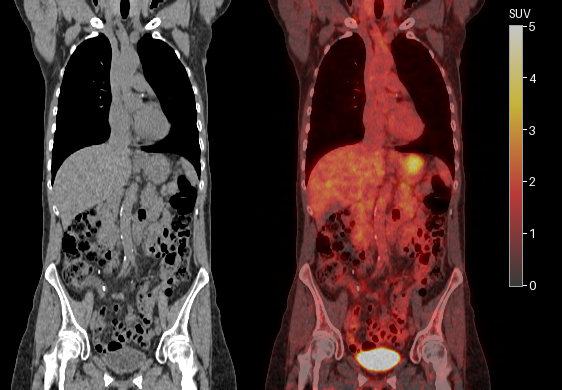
FDG PET/CT, coronal view; left: CT; right: fused PET/CT.
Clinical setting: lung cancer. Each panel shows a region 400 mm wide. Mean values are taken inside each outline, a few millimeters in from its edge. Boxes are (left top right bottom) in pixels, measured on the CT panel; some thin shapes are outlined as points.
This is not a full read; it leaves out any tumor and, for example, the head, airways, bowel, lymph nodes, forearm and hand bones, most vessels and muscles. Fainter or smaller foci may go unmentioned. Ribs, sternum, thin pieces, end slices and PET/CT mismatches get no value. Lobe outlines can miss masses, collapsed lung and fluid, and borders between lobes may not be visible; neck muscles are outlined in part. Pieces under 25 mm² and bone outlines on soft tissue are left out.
The plane lies in the middle of the trunk.
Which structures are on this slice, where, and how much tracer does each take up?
Structures:
Urinary bladder: (103 347 144 370); peak above SUV 5, the top of the scale
Liver: (53 144 130 228); SUVmean 2.0
Left lower lobe: (142 112 199 175); SUVmean 0.4
Right lower lobe: (51 109 109 181); SUVmean 0.4
Right middle lobe: (57 92 110 123); SUVmean 0.4
Left upper lobe: (138 36 195 121); SUVmean 0.4
Right upper lobe: (60 36 110 93); SUVmean 0.4
Pancreas: (140 186 154 205) and (162 186 171 192); SUVmean 1.9
Spleen: (181 159 196 183); SUVmean 1.6
Stomach: (138 154 170 183) and (150 195 163 209); SUVmean 2.7; within 1 cm of its outline or inside it: peak SUV 4.3 in this picture
Left thyroid lobe: (128 0 136 16); SUVmean 1.6
Right thyroid lobe: (111 0 120 20); SUVmean 1.9
Myocardium: outline 147,103 159,105 170,120 170,132 163,140 157,143 147,143 136,134 136,127 134,126 136,122 140,132 146,137 160,137 166,128 164,118 160,112 151,106 147,106
Right atrium: (107 99 132 138); SUVmean 1.5
Left ventricle: (136 105 165 136); SUVmean 1.7
Aorta: (117 52 139 108) and (119 184 135 258); SUVmean 1.6
Left iliac artery: (154 317 158 325)
Left common iliac artery: (131 257 133 263)
Right common iliac artery: (120 257 128 273)
Right iliac artery: (92 311 95 318)
Left external iliac or femoral vein: (154 324 160 335)
Right iliac vein: (89 319 95 329)
Inferior vena cava: (106 180 121 216) and (108 131 127 153) and (114 227 118 237); SUVmean 1.6
Pulmonary artery: (131 73 148 91); SUVmean 1.6
Left gluteus medius: (197 285 208 348); SUVmean 0.7
Right gluteus medius: (35 289 52 350); SUVmean 0.7
Left gluteus minimus: (189 298 200 350); SUVmean 0.7
Right gluteus minimus: (49 287 60 338); SUVmean 0.7
Left iliopsoas: outline 192,283 191,291 180,310 177,311 173,323 167,329 162,329 158,312 159,296 163,296 166,305 170,307 185,293 and (175 375 181 387); SUVmean 0.6
Right iliopsoas: (63 289 91 327) and (65 373 69 385); SUVmean 0.7
Left ilium and acetabulum: outline 200,268 204,268 207,274 207,282 196,291 188,309 185,324 187,340 175,340 172,342 165,361 160,363 155,357 159,341 164,332 170,330 177,320 178,313 196,282; SUVmean 1.1
Left pubic bone: (131 375 141 387)
Right ilium and acetabulum: outline 51,262 55,266 57,280 69,304 74,321 84,330 88,339 88,357 85,359 82,359 81,349 79,350 75,340 63,338 59,335 63,321 61,300 56,289 45,278 45,272; SUVmean 1.0
Right pubic bone: (103 373 112 385)
Left clavicle: (146 17 159 29)
Right clavicle: (90 17 102 27)
Left femur: (167 339 195 389); SUVmean 0.5
Right femur: (43 336 79 389); SUVmean 0.6
Right ribs: (85 32 98 38) and (70 47 75 53) and (60 69 63 76) and (56 88 59 96) and (54 107 56 115) and (52 124 55 132) and (49 141 52 151) and (48 161 50 170) and (47 180 51 188) and (54 206 57 213)
Left ribs: (152 32 163 40) and (175 51 179 57) and (185 67 189 76) and (192 86 196 93) and (196 103 198 111) and (197 122 200 130) and (199 139 202 151) and (200 161 203 170) and (199 182 202 188)